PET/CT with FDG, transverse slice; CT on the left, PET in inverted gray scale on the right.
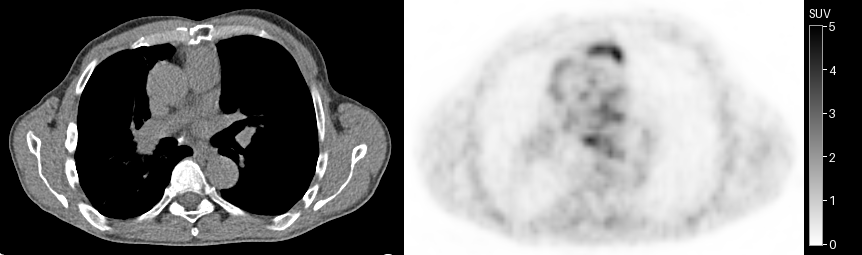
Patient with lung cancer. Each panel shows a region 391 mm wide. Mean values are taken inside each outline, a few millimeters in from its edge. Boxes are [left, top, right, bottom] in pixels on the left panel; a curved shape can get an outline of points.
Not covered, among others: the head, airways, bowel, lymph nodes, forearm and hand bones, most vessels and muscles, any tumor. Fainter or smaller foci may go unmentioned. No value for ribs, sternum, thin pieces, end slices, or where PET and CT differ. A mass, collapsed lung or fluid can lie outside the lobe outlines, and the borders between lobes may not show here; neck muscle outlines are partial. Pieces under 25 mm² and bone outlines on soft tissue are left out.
Thoracic level.
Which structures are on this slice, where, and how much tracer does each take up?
On this slice:
- Left lower lobe: [221, 141, 317, 214]; SUVmean 0.4
- Right lower lobe: [87, 146, 191, 219]; SUVmean 0.5
- Right middle lobe: [76, 55, 149, 160]; SUVmean 0.3
- Left upper lobe: [216, 37, 317, 157]; SUVmean 0.3
- Right upper lobe: [76, 158, 117, 194] and [115, 44, 172, 73] and [121, 152, 132, 156]; SUVmean 0.5
- Aorta: [150, 64, 185, 102] and [207, 157, 238, 188]; SUVmean 1.1
- Main pulmonary artery: [186, 49, 218, 91]; SUVmean 1.3
- Pulmonary artery: [239, 131, 252, 145] and [150, 128, 166, 139]
- Left deep back muscles: [199, 215, 243, 236]; SUVmean 1.3
- Right deep back muscles: [149, 217, 188, 237]; SUVmean 1.2
- Left scapula: outline 362,144 366,147 365,153 354,164 346,184 332,198 314,209 314,205 318,201 335,194 346,181 351,171 353,149
- Right scapula: outline 30,132 40,141 41,173 49,186 65,198 67,206 58,199 41,177 37,157 30,150 27,142 27,135
- Sternum: [187, 25, 214, 43]
- Vertebrae (parts of three levels): [170, 161, 208, 196] and [199, 200, 209, 207] and [170, 203, 181, 208] and [170, 206, 212, 222] and [192, 228, 197, 234]; SUVmean 1.4
- Right ribs: [130, 38, 147, 48] and [76, 61, 95, 93] and [67, 124, 77, 151] and [67, 161, 77, 184] and outline 167,189 172,194 171,199 151,218 138,221 141,215 150,211 161,201 and [79, 205, 108, 229]
- Left ribs: [313, 92, 323, 137] and [316, 155, 326, 176] and [304, 186, 317, 205] and [209, 191, 245, 215] and [269, 214, 297, 229]
There is a focus of increased uptake in the chest, near the midline (peak SUV 3.0 in this picture), at [203, 145, 208, 156].